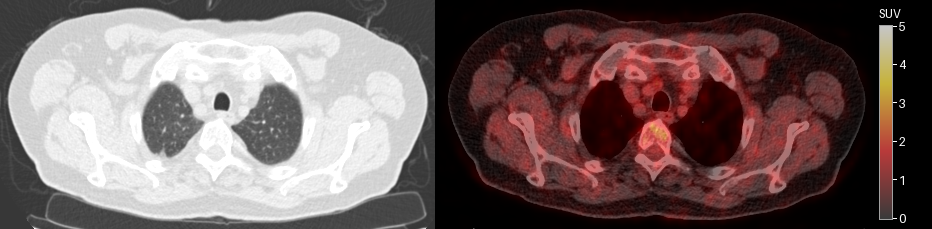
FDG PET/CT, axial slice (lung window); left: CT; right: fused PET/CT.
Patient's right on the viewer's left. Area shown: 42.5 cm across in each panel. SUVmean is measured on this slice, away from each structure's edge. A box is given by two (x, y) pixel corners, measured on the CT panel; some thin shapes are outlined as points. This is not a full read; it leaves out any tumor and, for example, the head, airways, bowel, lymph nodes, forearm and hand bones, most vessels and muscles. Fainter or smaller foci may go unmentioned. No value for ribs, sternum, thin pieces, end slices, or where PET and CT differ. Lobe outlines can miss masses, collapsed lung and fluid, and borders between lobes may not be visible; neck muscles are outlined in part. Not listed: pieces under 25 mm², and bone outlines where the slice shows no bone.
The slice passes through the chest.
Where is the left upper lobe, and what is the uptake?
At (232, 83)-(302, 165); SUVmean 0.5.
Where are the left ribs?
At (270, 47)-(296, 89) and (302, 120)-(313, 148) and (269, 167)-(294, 179).
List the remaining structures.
Vertebra: outline (217, 120) (221, 120) (230, 132) (231, 156) (239, 158) (248, 169) (243, 171) (234, 163) (228, 163) (214, 179) (195, 158) (205, 155) (216, 163) (226, 156) (219, 143) (212, 143) (207, 148) (200, 145) (206, 124); SUVmean 2.0
Sternum: (190, 39)-(257, 66)
Right clavicle: (185, 63)-(206, 79); SUVmean 1.4
Right ribs: (151, 49)-(176, 88) and (131, 113)-(140, 142) and (148, 161)-(165, 171)
Left scapula: outline (364, 121) (369, 126) (355, 138) (341, 169) (341, 178) (346, 183) (344, 188) (331, 191) (331, 177) (325, 173) (300, 178) (333, 163) (344, 151) (349, 126); SUVmean 0.9
Left deep back muscles: (220, 169)-(251, 191); SUVmean 0.5
Right scapula: outline (75, 111) (88, 112) (93, 117) (100, 144) (124, 162) (106, 161) (102, 165) (105, 178) (102, 185) (88, 179) (96, 163) (84, 132) (69, 118); SUVmean 1.0
Left clavicle: (243, 64)-(260, 79); SUVmean 1.4
Right upper lobe: (141, 83)-(202, 157); SUVmean 0.5
Right deep back muscles: (177, 166)-(208, 189); SUVmean 0.5